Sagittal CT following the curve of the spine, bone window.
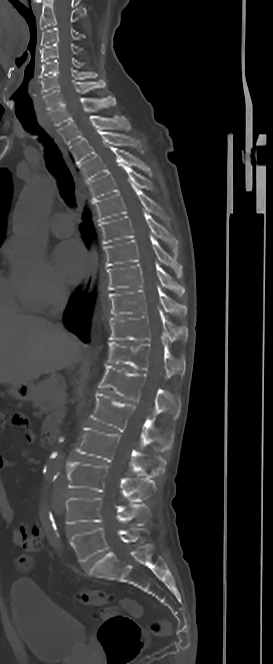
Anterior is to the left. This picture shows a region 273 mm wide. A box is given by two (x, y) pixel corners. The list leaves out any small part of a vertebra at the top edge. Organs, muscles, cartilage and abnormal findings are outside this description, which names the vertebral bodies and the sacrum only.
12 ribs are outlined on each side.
Levels are numbered from the top of the neck down, with 7 cervical, then 12 thoracic (whether or not they carry ribs), then lumbar. Counted this way, this spine has six lumbar vertebrae, the last being L6. Other ways of numbering can give other names.
Vertebral levels from the top down:
C2: (39, 0)-(57, 27) (cut by the top edge)
C3: (42, 28)-(58, 41)
C4: (41, 44)-(58, 57)
C5: (42, 60)-(58, 72)
C6: (42, 73)-(58, 89)
C7: (45, 90)-(60, 105)
T1: (52, 106)-(68, 120)
T2: (60, 121)-(80, 139)
T3: (71, 138)-(92, 157)
T4: (82, 156)-(103, 175)
T5: (91, 173)-(116, 193)
T6: (97, 194)-(125, 215)
T7: (102, 216)-(133, 239)
T8: (105, 240)-(138, 263)
T9: (110, 264)-(143, 287)
T10: (111, 290)-(146, 311)
T11: (111, 315)-(149, 337)
T12: (110, 342)-(149, 367)
L1: (100, 366)-(144, 397)
L2: (94, 394)-(133, 428)
L3: (80, 426)-(118, 459)
L4: (68, 462)-(107, 488)
L5: (66, 498)-(101, 521)
L6: (71, 528)-(105, 560)
Sacrum and coccyx: (89, 548)-(188, 653)